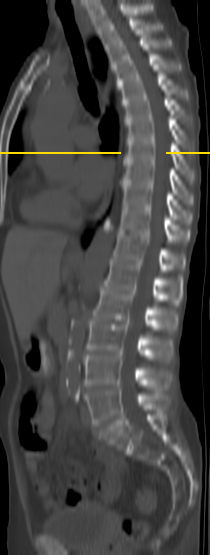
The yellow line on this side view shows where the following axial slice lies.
The line runs through the body of T8.
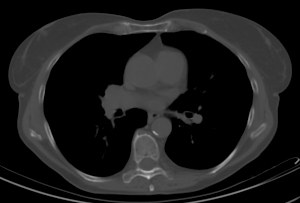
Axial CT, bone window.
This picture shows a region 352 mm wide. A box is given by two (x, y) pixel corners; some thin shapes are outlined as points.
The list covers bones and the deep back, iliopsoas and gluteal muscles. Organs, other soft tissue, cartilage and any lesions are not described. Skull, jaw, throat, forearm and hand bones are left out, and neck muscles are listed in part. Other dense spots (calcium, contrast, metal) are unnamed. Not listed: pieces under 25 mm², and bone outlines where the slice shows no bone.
| Structure | Location |
|---|---|
| T8 vertebra | (133, 134)-(159, 162) and (123, 167)-(172, 182) |
| sternum | (126, 22)-(167, 32) |
| left scapula | (252, 124)-(265, 137) |
| right scapula | (31, 130)-(40, 138) |
| left deep back muscles | (154, 176)-(189, 189) |
| right deep back muscles | (117, 178)-(146, 191) |
| right ribs | (47, 54)-(59, 69) and (38, 85)-(43, 102) and (45, 122)-(55, 149) and (77, 171)-(107, 181) |
| left ribs | (238, 54)-(249, 68) and (251, 80)-(257, 93) and (247, 108)-(253, 127) and (209, 149)-(236, 173) |